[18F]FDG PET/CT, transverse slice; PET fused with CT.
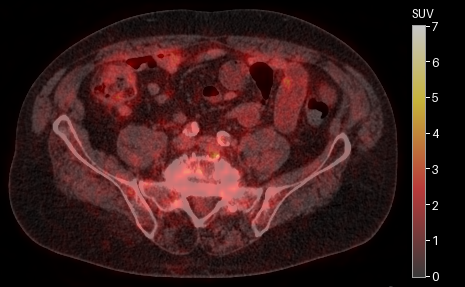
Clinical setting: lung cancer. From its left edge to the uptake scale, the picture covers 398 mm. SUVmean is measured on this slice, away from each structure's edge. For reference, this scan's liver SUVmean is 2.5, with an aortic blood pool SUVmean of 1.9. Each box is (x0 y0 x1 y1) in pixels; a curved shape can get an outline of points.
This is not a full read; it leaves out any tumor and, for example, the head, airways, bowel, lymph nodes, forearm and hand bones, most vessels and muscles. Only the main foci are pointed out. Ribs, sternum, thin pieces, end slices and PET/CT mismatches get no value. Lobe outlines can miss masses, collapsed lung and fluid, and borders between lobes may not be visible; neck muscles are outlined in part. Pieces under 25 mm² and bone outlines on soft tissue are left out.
Pelvis.
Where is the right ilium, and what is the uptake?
Outline 61,115 69,118 81,144 96,164 118,178 135,179 141,197 157,221 154,237 147,237 139,228 121,190 79,160 53,129 53,122; SUVmean 1.4.
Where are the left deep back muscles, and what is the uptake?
At (207 219 248 252); SUVmean 0.8.
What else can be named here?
Right iliacus: outline 81,130 96,150 129,168 131,177 122,177 96,163 82,144 79,137; SUVmean 0.9
Right deep back muscles: (161 218 192 252); SUVmean 0.6
Left iliacus: outline 327,141 329,146 325,157 308,174 286,183 272,183 272,179 291,172 314,158; SUVmean 0.9
Vertebra: (167 153 238 181); SUVmean 2.0
Right iliac artery: (182 122 198 135)
Left ilium: outline 341,132 348,136 349,154 328,171 290,192 278,205 266,231 256,237 252,221 264,203 267,188 294,184 314,172; SUVmean 1.2
Left gluteus medius: (275 165 343 223); SUVmean 0.6
Right psoas: (119 127 164 164); SUVmean 1.0
Right gluteus maximus: (99 218 135 238)
Sacrum: (139 175 261 228); SUVmean 1.9
Left iliac vein: (198 136 223 152); SUVmean 2.0, below the liver
Left iliac artery: (218 132 235 146)
Right common iliac vein: (173 135 192 149)
Left psoas: (239 130 286 172); SUVmean 1.1
Right gluteus medius: outline 55,145 87,175 117,193 128,205 131,217 121,217 97,204 62,192 53,180 52,148; SUVmean 0.8